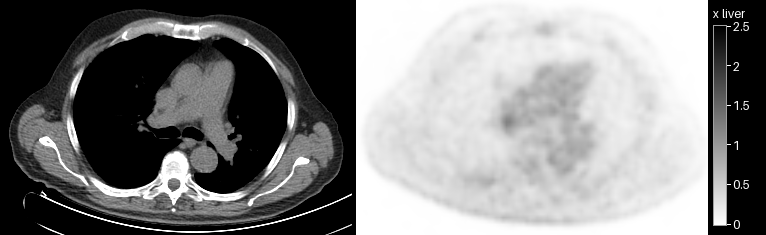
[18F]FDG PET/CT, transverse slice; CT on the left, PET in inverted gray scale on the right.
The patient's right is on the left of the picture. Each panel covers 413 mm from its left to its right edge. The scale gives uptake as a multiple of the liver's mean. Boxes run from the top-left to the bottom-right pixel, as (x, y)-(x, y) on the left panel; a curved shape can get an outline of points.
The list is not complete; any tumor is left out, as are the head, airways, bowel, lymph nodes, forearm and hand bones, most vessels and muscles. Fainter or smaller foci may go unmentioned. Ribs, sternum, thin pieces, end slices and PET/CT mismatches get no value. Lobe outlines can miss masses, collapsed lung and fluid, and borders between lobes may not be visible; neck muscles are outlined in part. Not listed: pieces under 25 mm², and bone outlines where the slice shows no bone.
Chest.
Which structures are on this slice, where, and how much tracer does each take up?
Structures:
Left lower lobe: (195, 157)-(250, 193); mean uptake 0.5 times the liver's
Right lower lobe: (82, 140)-(179, 188); mean uptake 0.4 times the liver's
Left upper lobe: (214, 39)-(286, 179); mean uptake 0.2 times the liver's
Right upper lobe: (73, 35)-(196, 145); mean uptake 0.2 times the liver's
Aorta: (173, 64)-(202, 94) and (190, 145)-(217, 172); mean uptake 0.8 times the liver's
Pulmonary artery: outline (217, 64) (227, 66) (231, 73) (220, 110) (223, 130) (233, 147) (228, 154) (216, 149) (199, 117) (167, 124) (156, 122) (158, 116) (195, 95) (201, 88) (206, 73); mean uptake 0.8 times the liver's
Left deep back muscles: (178, 197)-(207, 212); mean uptake 0.4 times the liver's
Right deep back muscles: (139, 195)-(169, 210); mean uptake 0.4 times the liver's
Left scapula: outline (300, 157) (308, 161) (304, 164) (297, 164) (290, 177) (276, 189) (264, 195) (257, 196) (250, 205) (248, 204) (254, 197) (279, 185) (291, 173) (295, 161)
Right scapula: outline (43, 137) (48, 137) (52, 140) (63, 164) (72, 172) (81, 175) (87, 184) (63, 166) (53, 147) (41, 143) (40, 139)
Sternum: (173, 25)-(199, 39)
Vertebrae (parts of two levels): outline (174, 154) (181, 156) (186, 164) (184, 185) (200, 200) (194, 199) (185, 191) (175, 194) (161, 191) (152, 198) (144, 197) (162, 185) (163, 162) and (168, 194)-(179, 203)
Right ribs: (70, 71)-(81, 96) and (67, 119)-(78, 151) and outline (159, 174) (161, 182) (140, 195) (107, 194) (93, 181) (118, 190) (130, 190) (151, 183)
Left ribs: (252, 47)-(276, 71) and (287, 103)-(293, 128) and (264, 145)-(283, 176) and outline (189, 175) (196, 185) (208, 192) (215, 194) (239, 193) (240, 196) (235, 199) (204, 198) (187, 184) (186, 180)